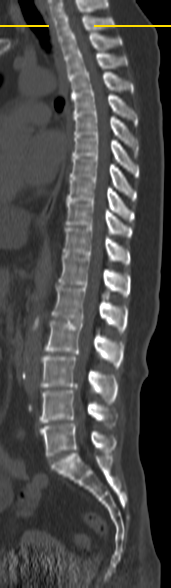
Sagittal CT along the spine; the yellow line, broken over the vertebra, marks the level of the next picture.
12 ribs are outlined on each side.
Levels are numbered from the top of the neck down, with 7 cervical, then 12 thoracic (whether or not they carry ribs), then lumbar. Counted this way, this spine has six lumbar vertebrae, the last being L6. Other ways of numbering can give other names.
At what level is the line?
The slice is at T2.
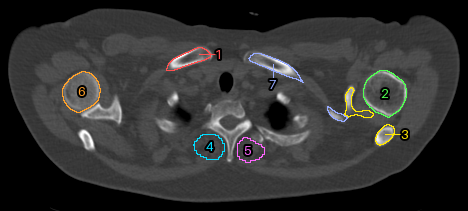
CT, axial slice, bone window.
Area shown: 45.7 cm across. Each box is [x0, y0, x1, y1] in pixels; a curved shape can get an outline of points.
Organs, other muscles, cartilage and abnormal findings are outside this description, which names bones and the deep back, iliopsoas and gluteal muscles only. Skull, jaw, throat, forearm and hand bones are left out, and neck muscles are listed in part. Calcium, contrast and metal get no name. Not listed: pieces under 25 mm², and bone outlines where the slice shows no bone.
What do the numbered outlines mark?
1: right clavicle
2: left humerus
3: left scapula
4: right paraspinal muscles
5: left paraspinal muscles
6: right humerus
7: left clavicle
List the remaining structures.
T2: outline 223,100 239,101 244,110 242,117 225,114 219,120 225,129 232,130 243,121 250,123 236,138 230,160 226,159 228,146 225,138 212,128 202,128 211,119 213,107
Part of T3: [253, 134, 262, 142]
Left rib 1: [277, 94, 288, 103]
Left rib 2: [294, 115, 305, 126]
Left rib 3: [260, 128, 308, 145]
Right rib 1: [168, 94, 178, 106]
Right rib 2: [157, 120, 175, 131] and [205, 105, 210, 111]
Right scapula: [80, 95, 121, 123] and [77, 129, 93, 149]